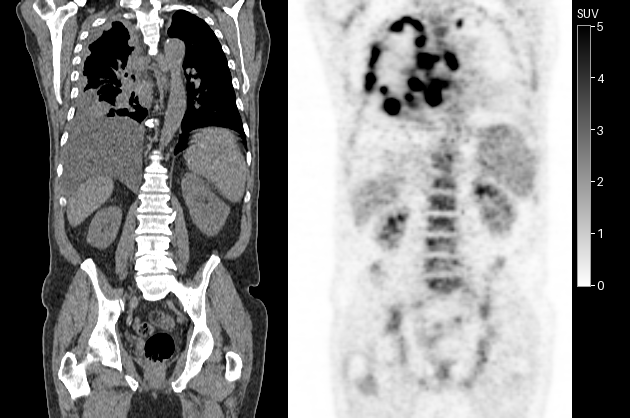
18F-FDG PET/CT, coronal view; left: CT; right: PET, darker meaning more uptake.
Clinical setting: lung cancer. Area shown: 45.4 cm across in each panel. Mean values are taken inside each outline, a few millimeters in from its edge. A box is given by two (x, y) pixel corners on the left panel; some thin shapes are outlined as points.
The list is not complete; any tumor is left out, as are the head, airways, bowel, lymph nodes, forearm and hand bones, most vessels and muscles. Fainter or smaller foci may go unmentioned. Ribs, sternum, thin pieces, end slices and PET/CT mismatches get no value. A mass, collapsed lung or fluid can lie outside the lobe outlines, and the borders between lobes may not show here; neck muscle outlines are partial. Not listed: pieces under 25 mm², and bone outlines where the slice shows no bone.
The plane lies in the back part of the trunk.
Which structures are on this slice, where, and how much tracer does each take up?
Left kidney (181, 172)-(229, 235): SUVmean about 2.2. The right kidney is at (86, 206)-(121, 248), SUVmean about 2.4. Liver, (66, 174)-(112, 226), SUVmean about 1.6. The left lower lobe is at (174, 60)-(244, 153), SUVmean about 0.7. The left upper lobe is at (168, 9)-(228, 70), SUVmean about 0.5. Spleen, (183, 133)-(246, 201), SUVmean about 1.8. Aorta (158, 39)-(185, 149): SUVmean about 1.5. The left gluteus maximus is at (227, 399)-(232, 415) and (247, 332)-(249, 353). Left gluteus medius (208, 266)-(248, 351): SUVmean about 0.5. The right gluteus medius is at (57, 272)-(88, 355), SUVmean about 0.5. The left gluteus minimus is at (211, 322)-(223, 346). Right gluteus minimus outline (91, 296) (95, 298) (95, 303) (97, 304) (97, 320) (84, 346) (79, 350) (70, 351) (77, 344) (82, 333): SUVmean about 0.6. Left psoas, (171, 197)-(187, 261), SUVmean about 0.6. Left iliacus: (193, 272)-(199, 282). Right psoas, (115, 202)-(136, 273), SUVmean about 0.6. Right iliacus: (99, 274)-(118, 297). The left ilium, acetabulum and ischium are at outline (211, 255) (217, 255) (218, 261) (208, 277) (203, 294) (203, 308) (204, 323) (212, 337) (212, 348) (196, 374) (185, 382) (185, 387) (180, 391) (174, 391) (171, 382) (182, 374) (186, 366) (186, 356) (188, 355) (188, 347) (190, 346) (190, 339) (194, 329) (194, 322) (186, 310) (186, 304) (188, 303) (191, 289) (197, 289) (201, 284) (202, 272), SUVmean about 1.6. The right ilium and acetabulum are at outline (85, 259) (91, 259) (93, 262) (98, 286) (105, 297) (108, 300) (117, 300) (119, 312) (114, 322) (114, 335) (119, 351) (120, 370) (115, 366) (104, 365) (102, 363) (103, 349) (100, 346) (93, 346) (90, 340) (98, 321) (98, 298) (90, 277) (80, 267) (80, 264), SUVmean about 1.6. Right inferior pubic (ischiopubic) ramus and ischium at (126, 375)-(137, 391). Sacrum (136, 274)-(190, 306): SUVmean about 2.7. The right clavicle is at (73, 0)-(84, 5). Left femur (225, 351)-(241, 381): SUVmean about 0.4. Right femur, (59, 343)-(106, 398), SUVmean about 0.9. The right humerus is at (33, 0)-(55, 21), SUVmean about 0.5. The left scapula is at outline (238, 0) (243, 0) (237, 11) (236, 21) (243, 68) (248, 79) (248, 89) (245, 93) (242, 87) (243, 73) (235, 22) (224, 10) (224, 7) (231, 7), SUVmean about 1.2. The right scapula is at outline (72, 0) (76, 4) (76, 10) (72, 16) (69, 16) (63, 22) (61, 30) (59, 102) (54, 91) (53, 47) (50, 30) (46, 22) (54, 16) (57, 6) (63, 6), SUVmean about 1.3. The vertebrae (parts of 12 levels) are at (120, 0)-(140, 8) and (150, 0)-(159, 5) and (136, 6)-(159, 27) and (141, 24)-(158, 40) and (144, 37)-(157, 51) and (150, 52)-(154, 53) and (145, 122)-(152, 126) and (145, 156)-(165, 171) and (141, 174)-(168, 190) and (137, 195)-(170, 211) and (135, 212)-(175, 233) and (135, 236)-(168, 254) and (135, 255)-(175, 273), SUVmean about 2.9. Right ribs: (124, 13)-(132, 18) and (92, 19)-(103, 25) and (80, 32)-(86, 38) and (74, 45)-(81, 51) and (73, 58)-(79, 65) and (71, 71)-(77, 80) and (71, 88)-(77, 98) and (68, 109)-(73, 119) and (61, 133)-(67, 145) and (57, 165)-(61, 175) and (60, 197)-(65, 203). Left ribs: (165, 6)-(197, 12) and (205, 17)-(212, 23) and (160, 19)-(162, 25) and (215, 30)-(221, 38) and (222, 45)-(228, 53) and (228, 60)-(234, 68) and (233, 79)-(238, 89) and (236, 99)-(242, 110) and (243, 124)-(248, 136) and (247, 152)-(249, 162) and (245, 191)-(248, 201).
Increased uptake in or close to the left kidney lies at (189, 187)-(196, 194); peak SUV 4.8 in this picture. Increased uptake in or close to the right kidney lies at (101, 219)-(105, 224) and (110, 216)-(114, 220); brightest of these: peak SUV 4.6 in this picture.
An area of increased uptake lies in the chest, right of the midline, covering (89, 15)-(169, 115); peak over SUV 5, where the scale ends. Increased uptake in the chest, right of the midline covers (76, 41)-(95, 93) (peak over SUV 5, where the scale ends). Focal uptake in the left lung field, in or next to the left upper lobe, at (168, 19)-(173, 27): peak over SUV 5, where the scale ends. Focal uptake in the chest, near the midline, next to the spine, at (148, 47)-(149, 50): peak SUV 2.7 in this picture. At the edge of a vertebra, degenerative change or muscle can take up FDG; infection, inflammation or a tumor can look the same.